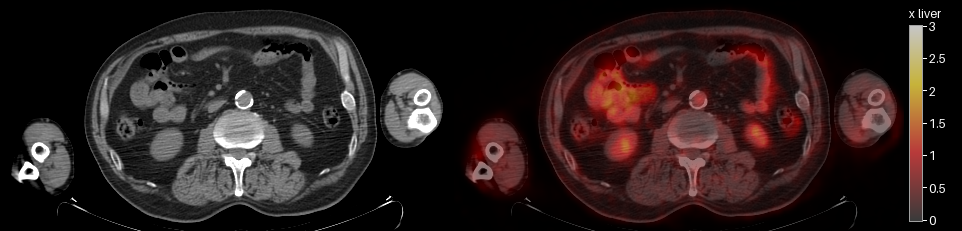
FDG PET/CT, axial view; left: CT; right: fused PET/CT.
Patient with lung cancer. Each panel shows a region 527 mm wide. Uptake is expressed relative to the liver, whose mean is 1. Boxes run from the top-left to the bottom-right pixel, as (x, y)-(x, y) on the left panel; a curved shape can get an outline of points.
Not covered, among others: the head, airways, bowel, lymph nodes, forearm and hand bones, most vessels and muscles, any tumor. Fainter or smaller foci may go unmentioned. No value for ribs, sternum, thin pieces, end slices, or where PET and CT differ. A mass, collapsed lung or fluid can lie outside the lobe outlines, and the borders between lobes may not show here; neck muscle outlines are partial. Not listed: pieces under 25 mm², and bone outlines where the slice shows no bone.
The slice passes through the abdomen.
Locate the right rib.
At (110, 153)-(120, 168).
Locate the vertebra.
At (214, 133)-(262, 148) and (225, 157)-(250, 195).
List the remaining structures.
Right psoas muscle: (198, 128)-(213, 154); about 0.4 x liver
Left psoas muscle: (264, 127)-(279, 152); about 0.5 x liver
Left kidney: (292, 124)-(313, 146); about 1.3 x liver
IVC: (207, 101)-(222, 112)
Left ribs: (350, 139)-(356, 154) and (320, 169)-(328, 174)
Right paraspinal muscles: (176, 166)-(232, 202); about 0.3 x liver
Left paraspinal muscles: (245, 163)-(299, 199); about 0.3 x liver
Aorta: (236, 91)-(252, 108); about 0.8 x liver
Right kidney: (150, 128)-(182, 159); about 1.1 x liver